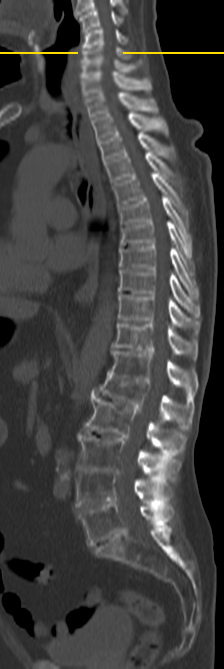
The yellow line on this side view shows where the following axial slice lies.
The line crosses the C5 vertebral body.
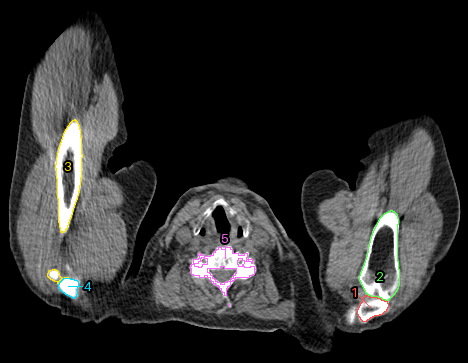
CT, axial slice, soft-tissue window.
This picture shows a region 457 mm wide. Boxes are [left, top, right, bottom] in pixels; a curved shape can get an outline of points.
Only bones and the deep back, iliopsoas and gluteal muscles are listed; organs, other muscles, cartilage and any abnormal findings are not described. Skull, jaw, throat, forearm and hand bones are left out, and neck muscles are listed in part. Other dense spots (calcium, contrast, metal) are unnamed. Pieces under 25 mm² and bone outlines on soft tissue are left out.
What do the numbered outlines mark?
1: left scapula
2: left humerus
3: right humerus
4: right scapula
5: C5 vertebra
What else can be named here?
Part of C6: [244, 262, 252, 266]
Left clavicle: [348, 309, 355, 320]
Left deep back muscles (part): [236, 290, 247, 300]